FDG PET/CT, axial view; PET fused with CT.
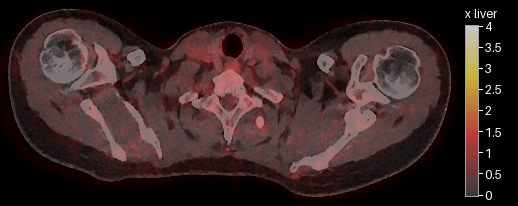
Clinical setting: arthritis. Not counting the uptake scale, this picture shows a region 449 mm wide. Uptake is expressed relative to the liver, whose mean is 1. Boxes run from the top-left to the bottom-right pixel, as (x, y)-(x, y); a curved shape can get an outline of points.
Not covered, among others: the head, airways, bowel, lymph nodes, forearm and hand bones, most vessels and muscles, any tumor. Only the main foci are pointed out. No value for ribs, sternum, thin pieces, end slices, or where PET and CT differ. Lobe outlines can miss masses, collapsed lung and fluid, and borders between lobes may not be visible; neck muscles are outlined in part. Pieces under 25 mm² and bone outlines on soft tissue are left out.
Lower neck and top of the chest.
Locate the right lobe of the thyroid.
At (208, 38)-(221, 58).
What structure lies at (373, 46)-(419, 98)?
Left humerus, about 0.1 x liver.
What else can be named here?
Left scapula: outline (360, 55) (366, 56) (366, 61) (359, 69) (358, 80) (373, 81) (390, 99) (389, 103) (374, 104) (375, 121) (348, 141) (323, 167) (301, 167) (293, 171) (293, 165) (326, 152) (344, 134) (347, 115) (356, 104) (348, 89) (354, 62); about 0.4 x liver
Left rib: (255, 88)-(282, 102)
Right clavicle: (129, 49)-(146, 65)
Left lobe of the thyroid: (244, 41)-(253, 58)
Left paraspinal muscles: (234, 119)-(260, 152); about 0.3 x liver
Right scapula: outline (95, 43) (108, 52) (114, 64) (115, 80) (89, 95) (105, 115) (115, 138) (126, 148) (128, 160) (115, 157) (99, 122) (81, 108) (81, 101) (89, 92) (69, 89) (70, 82) (98, 63) and outline (116, 101) (123, 102) (135, 113) (144, 135) (152, 133) (155, 136) (160, 150) (158, 154) (152, 147) (136, 140) (134, 124) (119, 131); about 0.4 x liver
Right humerus: (41, 29)-(88, 83); about 0.2 x liver
Right paraspinal muscles: (192, 114)-(220, 147); about 0.3 x liver
Vertebrae (parts of three levels): (213, 70)-(243, 91) and outline (215, 87) (226, 92) (218, 98) (218, 104) (227, 113) (234, 112) (239, 104) (239, 99) (231, 95) (239, 87) (260, 104) (238, 121) (230, 138) (224, 134) (219, 119) (198, 106) (201, 99) (210, 97) and (253, 115)-(264, 129); about 0.8 x liver
Right rib: (180, 89)-(203, 102)
Left clavicle: (317, 53)-(333, 71)